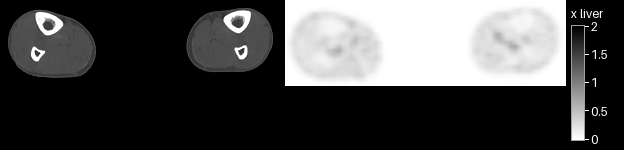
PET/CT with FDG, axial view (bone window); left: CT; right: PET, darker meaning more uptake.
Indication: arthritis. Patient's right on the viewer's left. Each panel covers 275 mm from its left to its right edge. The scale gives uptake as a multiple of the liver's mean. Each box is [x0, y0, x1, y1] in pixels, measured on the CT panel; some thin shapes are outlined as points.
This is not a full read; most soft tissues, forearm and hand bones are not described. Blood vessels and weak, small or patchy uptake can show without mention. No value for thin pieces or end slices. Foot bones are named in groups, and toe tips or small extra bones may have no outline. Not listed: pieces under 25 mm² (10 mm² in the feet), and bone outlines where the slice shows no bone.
The slice passes through the lower legs.
The left fibula is at [235, 45, 248, 59]. Right fibula at [30, 45, 45, 61]. The left tibia is at [224, 8, 252, 33], mean uptake 0.1 times the liver's. The right tibia is at [35, 11, 63, 35], mean uptake 0.1 times the liver's.